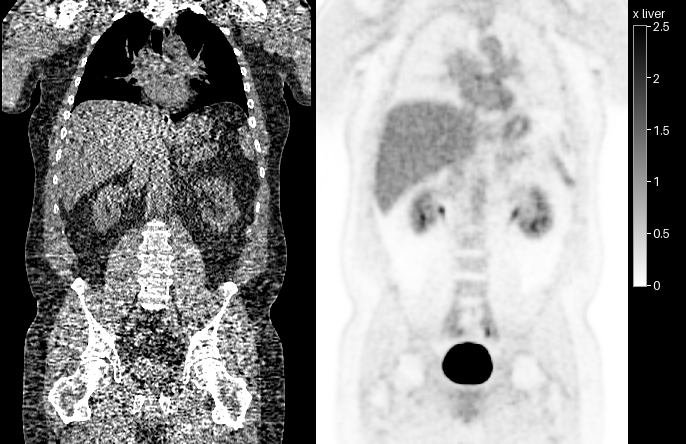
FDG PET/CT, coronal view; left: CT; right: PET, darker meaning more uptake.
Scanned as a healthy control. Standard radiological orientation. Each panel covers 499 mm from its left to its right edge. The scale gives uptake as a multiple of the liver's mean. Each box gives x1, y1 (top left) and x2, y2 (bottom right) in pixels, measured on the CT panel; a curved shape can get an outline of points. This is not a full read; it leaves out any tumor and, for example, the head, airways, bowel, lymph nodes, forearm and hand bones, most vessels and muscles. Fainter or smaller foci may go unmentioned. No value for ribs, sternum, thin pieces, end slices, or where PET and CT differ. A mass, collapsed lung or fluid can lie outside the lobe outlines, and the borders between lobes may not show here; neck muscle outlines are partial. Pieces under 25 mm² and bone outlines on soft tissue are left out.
The plane lies in the middle of the trunk.
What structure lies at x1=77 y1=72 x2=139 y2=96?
Middle lobe of the right lung, about 0.2 x liver.
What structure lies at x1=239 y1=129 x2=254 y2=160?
Spleen.
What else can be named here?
Liver: x1=58 y1=101 x2=160 y2=211; here 1.0 times the whole liver's mean
Right humerus: x1=45 y1=6 x2=57 y2=20
Left gluteus medius: x1=226 y1=296 x2=254 y2=371; about 0.2 x liver
Right gluteus minimus: outline 80,314 85,319 88,337 79,358 69,371 63,374 79,335 77,317; about 0.2 x liver
Right kidney: x1=93 y1=186 x2=118 y2=232; about 1.1 x liver
Upper lobe of the right lung: x1=84 y1=15 x2=151 y2=72; about 0.2 x liver
Left iliopsoas muscle: x1=171 y1=218 x2=221 y2=332; about 0.1 x liver
Left gluteus minimus: x1=216 y1=322 x2=237 y2=373; about 0.2 x liver
Left femur: x1=193 y1=359 x2=251 y2=430; about 0.2 x liver
Left adrenal: x1=175 y1=166 x2=192 y2=179
Bladder: x1=133 y1=362 x2=168 y2=379; peak above the display maximum of 2.5 x liver
Pulmonary artery: x1=143 y1=60 x2=162 y2=72 and x1=176 y1=57 x2=191 y2=69; about 0.8 x liver
Right iliac vein: x1=127 y1=303 x2=140 y2=329; about 0.7 x liver
Aorta: x1=154 y1=160 x2=169 y2=216 and x1=165 y1=44 x2=185 y2=55; about 0.7 x liver
Right iliac bone and acetabulum: outline 76,278 81,278 83,281 84,296 93,316 98,319 112,337 121,374 118,383 113,377 111,368 107,368 102,362 83,361 82,359 82,353 88,345 89,325 79,296 71,288 71,284; about 0.3 x liver
Vertebrae (parts of six levels): x1=148 y1=0 x2=167 y2=3 and x1=148 y1=3 x2=170 y2=22 and x1=146 y1=220 x2=164 y2=225 and x1=139 y1=232 x2=170 y2=250 and x1=138 y1=255 x2=172 y2=273 and x1=138 y1=278 x2=171 y2=298; about 0.5 x liver
Left iliac vein: x1=167 y1=302 x2=180 y2=336; about 0.7 x liver
Right ribs: x1=141 y1=7 x2=146 y2=14 and x1=112 y1=13 x2=123 y2=20 and x1=91 y1=37 x2=98 y2=43 and x1=82 y1=57 x2=86 y2=65 and x1=75 y1=78 x2=79 y2=85 and x1=68 y1=95 x2=73 y2=103 and x1=63 y1=111 x2=68 y2=118 and x1=61 y1=127 x2=65 y2=137 and x1=56 y1=149 x2=60 y2=160 and x1=53 y1=174 x2=56 y2=184 and x1=54 y1=204 x2=57 y2=211
Right scapula: x1=55 y1=0 x2=87 y2=28; about 0.4 x liver
Right pubis: x1=132 y1=396 x2=143 y2=412; about 0.6 x liver
Pancreas: x1=180 y1=144 x2=217 y2=162; about 0.6 x liver
Lower lobe of the left lung: outline 236,86 242,86 247,115 243,108 235,103 221,102 201,107 178,121 172,122 173,116 179,116 191,110 197,98 204,100 205,98 214,97 223,92 224,89 235,88; about 0.2 x liver
Right femur: x1=48 y1=358 x2=109 y2=422; about 0.2 x liver
Stomach with its contents: x1=168 y1=116 x2=211 y2=146; about 0.8 x liver
Left atrium: x1=146 y1=75 x2=184 y2=103; about 0.9 x liver
IVC: x1=132 y1=148 x2=150 y2=189 and x1=143 y1=107 x2=160 y2=129; about 0.8 x liver
Lower lobe of the right lung: x1=74 y1=92 x2=139 y2=107; about 0.3 x liver
Left kidney: x1=196 y1=180 x2=238 y2=232; about 1.0 x liver
Right iliopsoas muscle: x1=85 y1=230 x2=139 y2=332; about 0.1 x liver
Upper lobe of the left lung: x1=175 y1=13 x2=242 y2=99; about 0.2 x liver
Left iliac bone and acetabulum: outline 227,281 234,283 236,291 229,299 215,331 215,348 220,356 219,362 208,361 207,359 200,362 195,368 189,369 189,380 187,383 183,383 183,366 190,349 190,337 218,311 223,298 223,284; about 0.3 x liver
Left scapula: x1=232 y1=0 x2=266 y2=21; about 0.4 x liver
Right gluteus medius: x1=46 y1=292 x2=79 y2=380; about 0.2 x liver
Left pubis: x1=158 y1=396 x2=170 y2=414; about 0.6 x liver
Left ribs: x1=173 y1=4 x2=185 y2=11 and x1=187 y1=4 x2=204 y2=12 and x1=220 y1=28 x2=228 y2=34 and x1=233 y1=48 x2=238 y2=55 and x1=241 y1=67 x2=245 y2=74 and x1=244 y1=84 x2=248 y2=91 and x1=247 y1=100 x2=252 y2=107 and x1=249 y1=117 x2=254 y2=126 and x1=254 y1=141 x2=259 y2=150 and x1=260 y1=167 x2=263 y2=176 and x1=256 y1=202 x2=259 y2=210
Sacrum: x1=141 y1=302 x2=165 y2=310
On PET there is increased uptake at x1=126 y1=343 x2=175 y2=383, in or next to the bladder (peak above the display maximum of 2.5 x liver). On PET there is increased uptake at x1=106 y1=215 x2=107 y2=219, in or next to the right kidney (up to 2.1 x liver). The bladder's area of uptake on PET is larger than its outline on the CT.